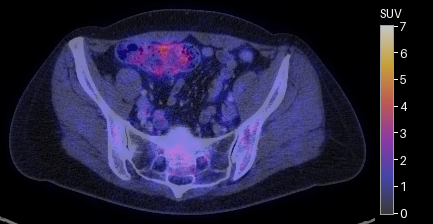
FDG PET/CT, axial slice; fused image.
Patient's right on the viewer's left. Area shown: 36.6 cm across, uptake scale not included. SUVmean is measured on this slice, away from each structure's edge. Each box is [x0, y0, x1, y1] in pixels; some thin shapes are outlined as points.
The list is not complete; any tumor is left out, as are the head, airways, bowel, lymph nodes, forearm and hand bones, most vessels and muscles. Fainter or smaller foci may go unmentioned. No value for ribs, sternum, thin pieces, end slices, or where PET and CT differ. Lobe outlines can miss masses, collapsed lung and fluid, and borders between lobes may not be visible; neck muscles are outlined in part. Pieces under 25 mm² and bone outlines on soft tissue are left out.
The slice passes through the pelvis.
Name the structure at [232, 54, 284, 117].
Left iliopsoas muscle, mean SUV 0.8.
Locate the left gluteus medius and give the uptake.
Outline 303,66 310,69 318,87 318,122 258,154 258,144 269,124 299,97; mean SUV 0.9.
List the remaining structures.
Right paraspinal muscles: [140, 180, 171, 196]
Right iliac bone: outline 77,37 82,38 82,51 91,82 111,110 127,124 124,127 127,147 124,163 130,174 128,179 118,177 109,166 108,123 100,107 78,80 74,57 68,46 69,41; mean SUV 1.3
Left iliac bone: outline 288,54 284,96 261,124 250,168 234,180 235,129 265,102 283,58; mean SUV 1.5
Left gluteus minimus: outline 295,60 302,64 296,96 281,114 269,119 271,112 285,96 289,64; mean SUV 0.8
Right iliac vein: [137, 97, 148, 110]
Right gluteus medius: [52, 72, 107, 153]; mean SUV 0.8
Sacrum: [126, 126, 236, 197]; mean SUV 1.2
Right iliac artery: [142, 89, 147, 96]
Left gluteus maximus: outline 311,134 319,135 321,140 316,153 283,166 241,190 231,190 232,186 248,177 260,161; mean SUV 0.7
Right gluteus maximus: outline 63,132 70,132 90,147 104,161 108,171 117,180 131,184 130,187 108,179 72,154 61,142; mean SUV 0.8
Right gluteus minimus: outline 68,55 71,58 74,76 93,105 81,99 72,90 66,70
Right iliopsoas muscle: [88, 63, 141, 116]; mean SUV 0.8
Left iliac vein: [222, 104, 236, 119]